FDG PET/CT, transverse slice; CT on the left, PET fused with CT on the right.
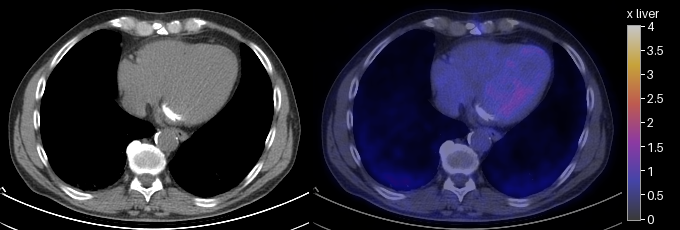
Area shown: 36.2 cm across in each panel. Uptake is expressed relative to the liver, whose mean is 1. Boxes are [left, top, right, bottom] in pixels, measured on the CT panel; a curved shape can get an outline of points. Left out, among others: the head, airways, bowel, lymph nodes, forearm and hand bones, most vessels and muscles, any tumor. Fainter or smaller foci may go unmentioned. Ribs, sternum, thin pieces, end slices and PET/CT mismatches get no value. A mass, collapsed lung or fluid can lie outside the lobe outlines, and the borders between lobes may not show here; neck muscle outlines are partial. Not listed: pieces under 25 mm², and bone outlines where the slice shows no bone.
The slice passes through the chest.
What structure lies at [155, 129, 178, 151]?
Aorta, mean uptake 0.6 times the liver's.
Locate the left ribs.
At [255, 47, 271, 72] and [273, 89, 280, 110] and [265, 130, 274, 148] and [244, 164, 261, 186] and [194, 199, 216, 206].
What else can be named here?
Myocardium: outline 214,45 225,47 235,55 238,63 236,79 226,100 212,115 190,124 183,119 201,111 222,91 231,72 230,58 221,51 209,52 192,65 166,100 162,89 189,56; mean uptake 0.6 times the liver's
Right ventricle: [139, 39, 205, 90]; mean uptake 0.6 times the liver's
Right middle lobe: [48, 30, 120, 96]; mean uptake 0.2 times the liver's
Left deep back muscles: [152, 193, 190, 211]; mean uptake 0.3 times the liver's
Right deep back muscles: [98, 192, 143, 210]; mean uptake 0.3 times the liver's
Right atrium: [116, 56, 159, 114]; mean uptake 0.7 times the liver's
Left atrium: [161, 106, 179, 119]
Left ventricle: [167, 52, 230, 118]; mean uptake 0.8 times the liver's
Left upper lobe: [224, 43, 272, 110]; mean uptake 0.2 times the liver's
Inferior vena cava: [122, 101, 145, 117]
Vertebrae (parts of two levels): [129, 145, 164, 174] and [132, 179, 138, 183] and [153, 180, 159, 184] and [131, 184, 161, 200]
Right lower lobe: [41, 83, 153, 190]; mean uptake 0.4 times the liver's
Left lower lobe: [169, 105, 272, 196]; mean uptake 0.3 times the liver's
Right ribs: [52, 42, 71, 65] and [36, 79, 44, 98] and [34, 112, 39, 129] and [38, 147, 47, 165] and [62, 186, 92, 199]
Sternum: [153, 26, 167, 33]